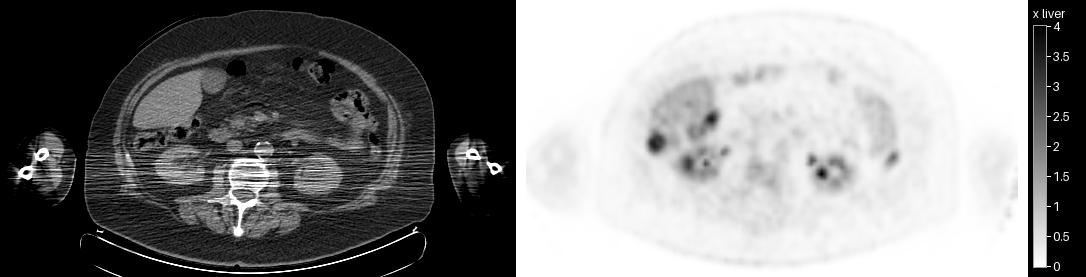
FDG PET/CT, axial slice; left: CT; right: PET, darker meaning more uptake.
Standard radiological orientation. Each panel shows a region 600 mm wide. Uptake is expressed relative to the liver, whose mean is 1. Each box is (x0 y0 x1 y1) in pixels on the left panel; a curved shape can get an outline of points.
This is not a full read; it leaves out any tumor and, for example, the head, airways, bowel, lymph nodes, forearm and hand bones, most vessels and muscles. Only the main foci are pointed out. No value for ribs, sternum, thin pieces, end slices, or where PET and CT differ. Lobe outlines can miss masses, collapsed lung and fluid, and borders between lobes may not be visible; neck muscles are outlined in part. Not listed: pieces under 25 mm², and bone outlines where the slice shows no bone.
The slice passes through the abdomen.
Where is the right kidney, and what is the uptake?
At (156 145 204 184); mean uptake 1.8 times the liver's.
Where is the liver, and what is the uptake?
At (133 69 202 129); here 1.2 times the whole liver's mean.
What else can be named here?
Gallbladder: (202 69 224 93); mean uptake 0.6 times the liver's
Vertebra: outline 238,159 251,159 261,163 268,179 256,193 247,188 231,191 241,203 253,199 259,202 242,211 239,224 241,233 236,235 234,232 238,225 238,206 213,201 227,195 231,189 229,171; mean uptake 1.1 times the liver's
Right deep back muscles: (182 205 235 231); mean uptake 0.4 times the liver's
Left kidney: (293 154 341 194); mean uptake 1.5 times the liver's
Pancreas: (230 114 254 129)
Left psoas: (266 182 277 200)
Inferior vena cava: (227 140 242 150)
Right psoas: (212 166 223 195)
Aorta: (255 141 273 154); mean uptake 0.8 times the liver's
Left deep back muscles: (245 210 296 236); mean uptake 0.4 times the liver's
Increased uptake in or close to the left kidney lies at (294 157 299 164), (300 167 311 179) and (315 160 320 163); brightest of these: peak above 4 times the liver's mean, the top of the scale. Increased uptake in or close to the right kidney lies at (166 156 177 172) and (187 160 192 166); brightest of these: peak uptake 3.1 times the liver's mean.
There is increased uptake at (132 132 149 152) and (188 111 201 126) (highest among them: peak uptake 3.6 times the liver's mean).